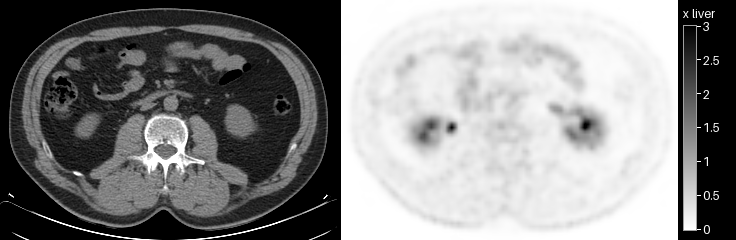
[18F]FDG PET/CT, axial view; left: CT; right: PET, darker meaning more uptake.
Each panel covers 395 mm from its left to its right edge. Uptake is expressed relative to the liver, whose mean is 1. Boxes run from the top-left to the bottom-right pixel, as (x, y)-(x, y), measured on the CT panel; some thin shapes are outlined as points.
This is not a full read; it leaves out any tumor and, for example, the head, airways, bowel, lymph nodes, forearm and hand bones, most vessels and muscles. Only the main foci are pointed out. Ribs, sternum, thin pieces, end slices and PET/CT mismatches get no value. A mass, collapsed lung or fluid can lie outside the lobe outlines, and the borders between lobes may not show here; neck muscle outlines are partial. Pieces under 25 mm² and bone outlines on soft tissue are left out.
The slice passes through the abdomen.
| Structure | Location | Uptake |
|---|---|---|
| left kidney | (224, 104)-(255, 137) | mean uptake 1.4 times the liver's |
| right kidney | (74, 113)-(100, 138) | mean uptake 1.8 times the liver's |
| aorta | (164, 95)-(178, 110) | - |
| inferior vena cava | (142, 102)-(153, 110) | - |
| left deep back muscles | (170, 166)-(228, 213) | mean uptake 0.2 times the liver's |
| right deep back muscles | (99, 163)-(160, 211) | mean uptake 0.2 times the liver's |
| left psoas | (191, 118)-(215, 156) | mean uptake 0.2 times the liver's |
| right psoas | (116, 116)-(142, 153) | mean uptake 0.3 times the liver's |
| vertebra | (135, 116)-(203, 178) | mean uptake 0.5 times the liver's |
| right rib | (43, 144)-(50, 156) | - |
On PET there is increased uptake at (240, 119)-(250, 130), in or next to the left kidney (peak above 3 times the liver's mean, the top of the scale). Increased uptake in or close to the right kidney lies at (88, 123)-(91, 127); peak uptake 2.2 times the liver's mean.
There is also increased uptake at (107, 124)-(113, 130) (peak above 3 times the liver's mean, the top of the scale).